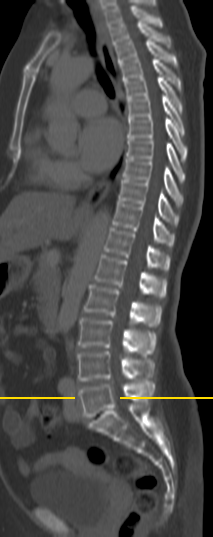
The yellow line on this side view shows where the following axial slice lies.
The line runs through the body of L5.
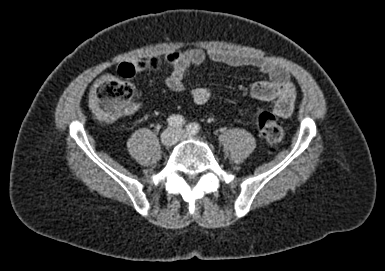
Transverse CT slice, soft-tissue window.
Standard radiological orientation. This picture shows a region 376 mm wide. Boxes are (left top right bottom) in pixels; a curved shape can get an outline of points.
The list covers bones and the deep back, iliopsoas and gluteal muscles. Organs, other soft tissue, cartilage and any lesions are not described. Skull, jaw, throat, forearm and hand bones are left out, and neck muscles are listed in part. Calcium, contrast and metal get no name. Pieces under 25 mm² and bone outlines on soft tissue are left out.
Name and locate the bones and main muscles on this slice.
Anatomy:
L5: (155 140 225 179) and outline 205,177 214,191 195,197 191,213 188,201 179,193 171,193 169,190 175,180 180,178 191,192
Left iliac bone: outline 306,117 313,120 316,128 313,139 293,162 257,190 247,213 238,217 235,201 240,196 241,184 265,174 289,156 297,145 301,121
Right iliac bone: outline 76,120 82,124 88,145 95,154 115,171 141,184 148,203 145,216 135,209 126,190 71,136 69,124
Sacrum: (224 175 233 182)
Left paraspinal muscles: (199 196 230 226)
Right paraspinal muscles: (153 193 187 228)
Left gluteus medius: outline 314,139 320,141 321,152 309,177 280,200 266,206 254,206 260,190 280,175
Right gluteus medius: outline 70,141 126,192 129,198 126,203 90,188 70,168 65,154
Left psoas muscle: (219 129 253 161)
Left iliacus muscle: outline 296,130 295,141 280,160 263,171 253,172 260,164 269,161 277,153 286,149
Right psoas muscle: (128 130 159 164)
Right iliacus muscle: (100 153 129 172)